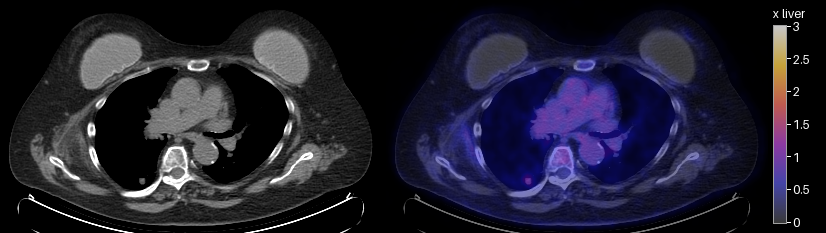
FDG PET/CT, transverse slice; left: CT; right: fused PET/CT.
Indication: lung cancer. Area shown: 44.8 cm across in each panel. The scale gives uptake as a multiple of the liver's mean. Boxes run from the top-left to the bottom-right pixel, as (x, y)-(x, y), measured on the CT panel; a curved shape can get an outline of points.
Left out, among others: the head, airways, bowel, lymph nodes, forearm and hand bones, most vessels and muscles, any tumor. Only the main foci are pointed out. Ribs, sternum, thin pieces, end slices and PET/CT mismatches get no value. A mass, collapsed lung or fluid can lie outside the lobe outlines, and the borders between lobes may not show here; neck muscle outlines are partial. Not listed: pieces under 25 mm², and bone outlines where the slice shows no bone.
Thoracic level.
[{"structure": "lower lobe of the left lung", "location": "(203, 145)-(265, 182)", "uptake": "about 0.3 x liver"}, {"structure": "lower lobe of the right lung", "location": "(95, 133)-(165, 189)", "uptake": "about 0.4 x liver"}, {"structure": "middle lobe of the right lung", "location": "(95, 99)-(148, 137)", "uptake": "about 0.3 x liver"}, {"structure": "upper lobe of the left lung", "location": "(218, 65)-(288, 157)", "uptake": "about 0.3 x liver"}, {"structure": "upper lobe of the right lung", "location": "(108, 68)-(175, 112)", "uptake": "about 0.3 x liver"}, {"structure": "aorta", "location": "(171, 78)-(199, 107) and (193, 138)-(217, 164)", "uptake": "about 0.8 x liver"}, {"structure": "pulmonary artery", "location": "(152, 88)-(221, 131) and (227, 141)-(234, 148)", "uptake": "about 0.8 x liver"}, {"structure": "left paraspinal muscles", "location": "(183, 184)-(210, 198)", "uptake": "about 0.3 x liver"}, {"structure": "right paraspinal muscles", "location": "(153, 186)-(174, 200)", "uptake": "about 0.4 x liver"}, {"structure": "left scapula", "location": "(272, 152)-(312, 182)"}, {"structure": "right scapula", "location": "(50, 156)-(77, 178)"}, {"structure": "sternum", "location": "(188, 60)-(208, 70)"}, {"structure": "vertebra", "location": "(163, 147)-(198, 188)", "uptake": "about 0.8 x liver"}, {"structure": "right ribs", "location": "(96, 98)-(105, 108) and (88, 123)-(94, 136) and (89, 147)-(98, 169) and outline (161, 175) (158, 184) (148, 194) (141, 196) (123, 195) (125, 192) (140, 191) (149, 187)"}, {"structure": "left ribs", "location": "(252, 69)-(273, 84) and (284, 93)-(293, 112) and (284, 119)-(291, 135) and (268, 139)-(284, 163)"}]